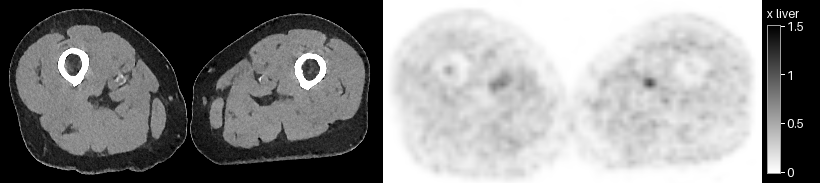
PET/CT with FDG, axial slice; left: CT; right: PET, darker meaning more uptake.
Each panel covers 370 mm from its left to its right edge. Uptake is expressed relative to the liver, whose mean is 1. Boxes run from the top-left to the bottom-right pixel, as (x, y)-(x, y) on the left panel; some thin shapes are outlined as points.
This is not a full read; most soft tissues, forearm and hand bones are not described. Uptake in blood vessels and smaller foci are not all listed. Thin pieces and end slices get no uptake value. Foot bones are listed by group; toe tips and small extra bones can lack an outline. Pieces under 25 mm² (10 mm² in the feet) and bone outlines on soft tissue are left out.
Thigh level.
[{"structure": "left femur", "location": "(294, 52)-(327, 89)", "uptake": "mean uptake 0.1 times the liver's"}, {"structure": "right femur", "location": "(57, 47)-(89, 84)", "uptake": "mean uptake 0.2 times the liver's"}]